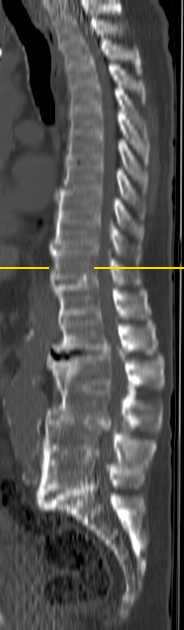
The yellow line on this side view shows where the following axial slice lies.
The line crosses the T11 vertebral body.
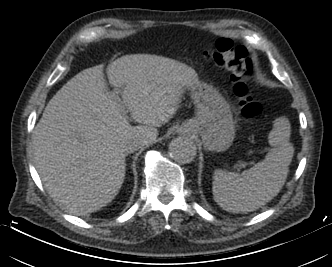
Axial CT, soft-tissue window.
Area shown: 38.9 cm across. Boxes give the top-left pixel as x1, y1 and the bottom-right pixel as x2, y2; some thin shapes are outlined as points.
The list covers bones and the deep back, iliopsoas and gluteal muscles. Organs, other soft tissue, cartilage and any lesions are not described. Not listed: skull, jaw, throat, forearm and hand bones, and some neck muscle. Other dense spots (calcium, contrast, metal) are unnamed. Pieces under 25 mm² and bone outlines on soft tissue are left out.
| Structure | Location |
|---|---|
| T11 vertebra | x1=140 y1=152 x2=191 y2=219 |
| left 7th rib | x1=277 y1=73 x2=290 y2=85 |
| left 8th rib | x1=300 y1=113 x2=306 y2=128 |
| left 9th rib | x1=295 y1=158 x2=305 y2=178 |
| left 10th rib | x1=247 y1=210 x2=273 y2=225 |
| left 11th rib | x1=195 y1=205 x2=214 y2=220 |
| right 7th rib | x1=47 y1=65 x2=63 y2=84 |
| right 8th rib | x1=28 y1=111 x2=34 y2=131 |
| right 9th rib | x1=30 y1=166 x2=42 y2=189 |
| right 10th rib | x1=63 y1=214 x2=90 y2=227 |
| right 11th rib | x1=116 y1=205 x2=137 y2=221 |
| left deep back muscles | x1=171 y1=213 x2=215 y2=236 |
| right deep back muscles | x1=115 y1=214 x2=162 y2=237 |